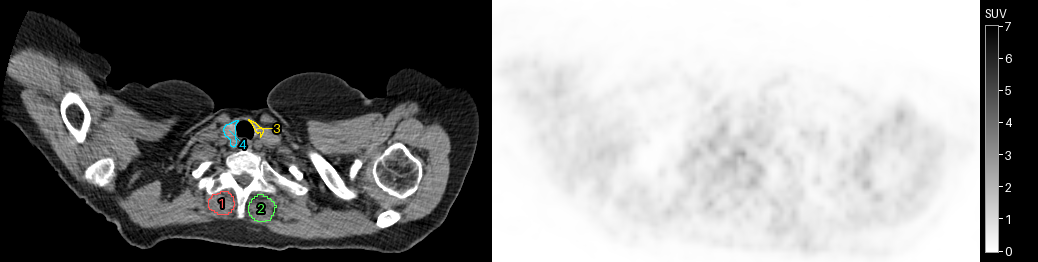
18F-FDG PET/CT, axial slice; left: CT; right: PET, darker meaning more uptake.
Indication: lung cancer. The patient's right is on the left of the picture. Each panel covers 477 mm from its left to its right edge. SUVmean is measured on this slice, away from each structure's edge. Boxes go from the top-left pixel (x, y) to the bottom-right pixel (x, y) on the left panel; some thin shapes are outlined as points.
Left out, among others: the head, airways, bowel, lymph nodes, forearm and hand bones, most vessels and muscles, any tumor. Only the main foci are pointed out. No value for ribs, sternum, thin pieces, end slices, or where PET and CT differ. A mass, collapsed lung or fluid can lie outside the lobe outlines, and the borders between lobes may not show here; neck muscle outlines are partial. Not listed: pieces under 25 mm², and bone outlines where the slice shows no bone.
Lower neck and top of the chest.
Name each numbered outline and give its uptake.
1: right paraspinal muscles, mean SUV 1.0
2: left paraspinal muscles, mean SUV 0.7
3: left lobe of the thyroid
4: right lobe of the thyroid
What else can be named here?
Left clavicle: outline (311, 152) (319, 155) (351, 190) (358, 193) (357, 196) (347, 199) (333, 191) (312, 161); mean SUV 0.5
Left humerus: (372, 143) to (421, 197); mean SUV 0.5
Right humerus: (61, 92) to (90, 143); mean SUV 0.7
Left scapula: (377, 210) to (398, 227) and (347, 160) to (360, 192); mean SUV 0.8
Right scapula: (85, 159) to (113, 185)
Vertebrae (parts of two levels): (226, 151) to (259, 170) and (249, 168) to (276, 193) and (208, 170) to (239, 193) and (231, 185) to (251, 217); mean SUV 1.5
Right ribs: (192, 162) to (209, 177) and (199, 177) to (208, 187)
Left ribs: outline (264, 163) (267, 163) (270, 169) (280, 177) (307, 190) (303, 193) (292, 192) (263, 172) and (290, 167) to (302, 178)